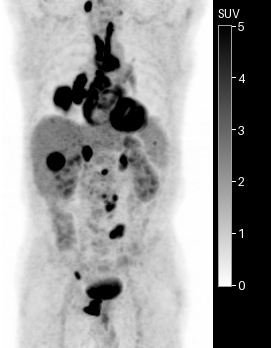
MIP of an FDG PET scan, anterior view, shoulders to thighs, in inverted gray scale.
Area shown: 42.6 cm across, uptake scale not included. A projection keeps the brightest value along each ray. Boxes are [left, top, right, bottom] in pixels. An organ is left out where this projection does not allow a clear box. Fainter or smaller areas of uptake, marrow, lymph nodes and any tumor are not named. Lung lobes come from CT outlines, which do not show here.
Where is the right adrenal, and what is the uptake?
At [78, 142, 91, 161]; above the display maximum of SUV 5.
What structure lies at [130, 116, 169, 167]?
Spleen, around SUV 2.0 as projected.
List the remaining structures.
Left kidney: [121, 143, 161, 204]; SUV up to 4.1 here
Right kidney: [47, 145, 89, 203]; SUV up to 4.5 here
Bladder: [82, 281, 122, 317]; peak above the display maximum of SUV 5
Liver: [27, 115, 132, 201]; around SUV 2.4 as projected
Heart: [81, 83, 149, 135]; peak above the display maximum of SUV 5
There is a focus of increased uptake in the lower neck, right of the midline (peak above the display maximum of SUV 5), at [83, 0, 92, 12]. Increased uptake in the chest covers [71, 21, 120, 104] (peak above the display maximum of SUV 5). There is a focus of increased uptake in the right lung field, in or next to the lower lobe of the right lung (peak above the display maximum of SUV 5), at [52, 86, 72, 113]. Focal uptake over the left adrenal, at [119, 155, 127, 168]: peak above the display maximum of SUV 5.
Further increased uptake at [108, 224, 123, 239], [104, 203, 114, 212] and [111, 194, 117, 201] (brightest of these: peak above the display maximum of SUV 5) lies outside the named organs, though on this projection it may overlap them. There is also increased uptake at [45, 151, 65, 173], [74, 271, 80, 279] and [100, 169, 107, 175] on this projection (brightest of these: peak above the display maximum of SUV 5).